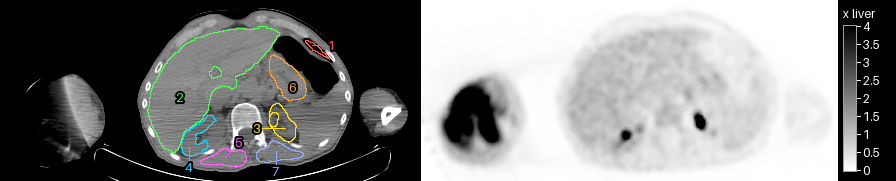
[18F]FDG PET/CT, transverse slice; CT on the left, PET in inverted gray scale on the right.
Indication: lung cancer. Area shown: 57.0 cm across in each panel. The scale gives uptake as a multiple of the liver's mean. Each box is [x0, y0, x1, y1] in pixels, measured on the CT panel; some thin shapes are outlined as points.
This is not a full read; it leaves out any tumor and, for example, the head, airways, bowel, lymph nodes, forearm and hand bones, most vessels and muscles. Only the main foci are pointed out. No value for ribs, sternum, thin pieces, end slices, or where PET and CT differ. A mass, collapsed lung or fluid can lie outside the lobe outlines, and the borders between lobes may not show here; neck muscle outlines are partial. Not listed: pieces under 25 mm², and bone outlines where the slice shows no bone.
The slice passes through the abdomen.
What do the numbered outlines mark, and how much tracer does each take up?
1: lower lobe of the left lung
2: liver, here 1.0 times the whole liver's mean
3: left kidney, about 1.3 x liver
4: right kidney, about 1.1 x liver
5: right paraspinal muscles, about 0.5 x liver
6: stomach with its contents, about 0.9 x liver
7: left paraspinal muscles, about 0.4 x liver
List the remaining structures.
Spleen: [287, 86, 341, 144]; about 0.6 x liver
Aorta: [239, 81, 262, 98]; about 0.8 x liver
IVC: [211, 87, 231, 108]; about 0.8 x liver
Portal or splenic vein: [212, 71, 215, 77]
Left humerus: [381, 107, 400, 124]; about 0.2 x liver
Vertebra: [231, 103, 266, 149]; about 1.0 x liver
Right ribs: [155, 62, 161, 72] and [146, 82, 149, 90] and [143, 99, 146, 107] and [148, 127, 153, 136] and [204, 150, 212, 154] and [170, 154, 178, 159]
Left ribs: [326, 51, 334, 61] and [339, 72, 344, 80] and [345, 91, 350, 100] and [341, 114, 345, 123] and [319, 139, 327, 146] and [291, 144, 301, 147]
Increased uptake in or close to the left kidney lies at [273, 112, 284, 130]; peak above the display maximum of 4 x liver. Increased uptake in or close to the right kidney lies at [199, 129, 210, 142]; peak above the display maximum of 4 x liver.
An area of increased uptake lies at the level of the lower chest or upper abdomen, 27 cm right of the midline, covering [21, 81, 83, 151]; peak above the display maximum of 4 x liver.